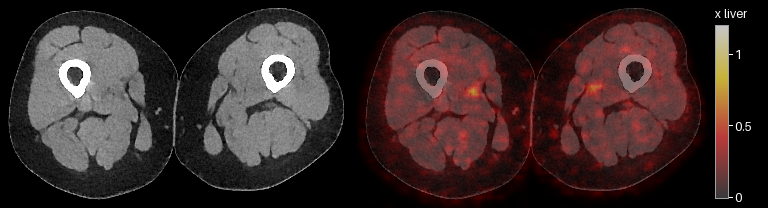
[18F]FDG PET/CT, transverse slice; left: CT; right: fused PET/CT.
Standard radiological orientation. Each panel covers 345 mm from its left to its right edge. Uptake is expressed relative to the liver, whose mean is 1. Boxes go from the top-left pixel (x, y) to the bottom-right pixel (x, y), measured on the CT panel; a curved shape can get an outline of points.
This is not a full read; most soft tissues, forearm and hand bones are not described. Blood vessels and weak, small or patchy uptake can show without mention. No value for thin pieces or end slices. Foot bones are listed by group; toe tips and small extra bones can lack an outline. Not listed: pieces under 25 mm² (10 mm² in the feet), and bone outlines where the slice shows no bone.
Thigh level.
| Structure | Location | Uptake |
|---|---|---|
| left femur | (262, 52) to (294, 91) | mean uptake 0.1 times the liver's |
| right femur | (59, 57) to (90, 97) | mean uptake 0.1 times the liver's |